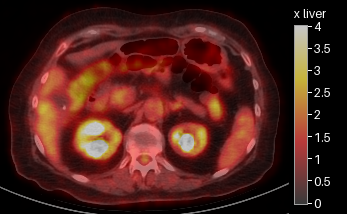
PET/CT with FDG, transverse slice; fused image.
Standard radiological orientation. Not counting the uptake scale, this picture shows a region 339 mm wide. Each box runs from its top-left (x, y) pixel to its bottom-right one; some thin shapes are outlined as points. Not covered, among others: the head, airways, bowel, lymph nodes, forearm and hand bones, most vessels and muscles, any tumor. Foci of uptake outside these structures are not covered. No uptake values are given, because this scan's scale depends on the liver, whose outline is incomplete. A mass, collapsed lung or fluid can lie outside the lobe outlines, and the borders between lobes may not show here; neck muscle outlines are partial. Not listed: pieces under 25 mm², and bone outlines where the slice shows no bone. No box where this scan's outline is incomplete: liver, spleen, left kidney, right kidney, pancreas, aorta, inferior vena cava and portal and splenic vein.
Abdominal level.
| Structure | Location |
|---|---|
| left adrenal gland | (169, 103) to (174, 109) |
| gallbladder | (49, 86) to (70, 108) |
| stomach | (182, 37) to (227, 70) |
| left deep back muscles | (147, 172) to (197, 190) |
| right deep back muscles | (97, 171) to (139, 192) |
| vertebrae (parts of two levels) | (131, 126) to (159, 137) and (126, 140) to (161, 176) |
| right ribs | (41, 73) to (47, 83) and (32, 96) to (36, 107) and (35, 135) to (43, 153) and (121, 157) to (128, 166) and (72, 174) to (87, 181) |
| left ribs | (241, 53) to (250, 66) and (253, 79) to (257, 89) and (255, 104) to (259, 116) and (247, 139) to (254, 152) and (159, 157) to (175, 170) and (213, 168) to (227, 177) |